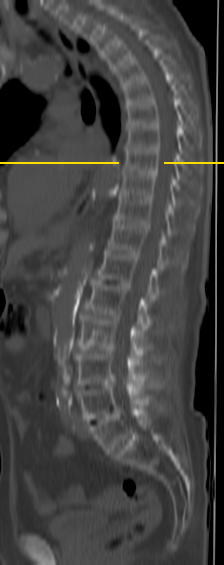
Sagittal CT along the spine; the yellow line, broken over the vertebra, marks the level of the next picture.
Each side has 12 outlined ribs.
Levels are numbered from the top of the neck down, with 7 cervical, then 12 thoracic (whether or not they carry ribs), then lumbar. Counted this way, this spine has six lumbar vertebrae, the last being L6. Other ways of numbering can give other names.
The line runs through the body of T9.
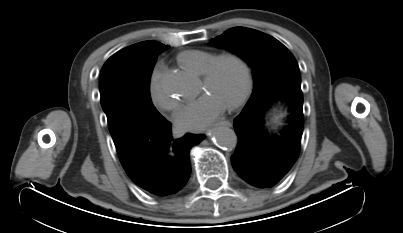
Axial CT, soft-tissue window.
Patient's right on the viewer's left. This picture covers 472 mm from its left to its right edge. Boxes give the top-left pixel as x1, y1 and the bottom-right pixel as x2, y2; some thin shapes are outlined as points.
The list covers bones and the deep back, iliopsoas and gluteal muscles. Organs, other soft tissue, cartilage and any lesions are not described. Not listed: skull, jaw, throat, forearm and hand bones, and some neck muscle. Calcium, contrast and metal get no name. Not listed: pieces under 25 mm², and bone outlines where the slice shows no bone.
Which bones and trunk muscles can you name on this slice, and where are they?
| Structure | Location |
|---|---|
| part of T8 | x1=214 y1=203 x2=217 y2=215 |
| T9 vertebra | x1=185 y1=149 x2=245 y2=206 |
| left 4th rib | x1=274 y1=35 x2=290 y2=47 |
| left 5th rib | x1=299 y1=61 x2=305 y2=71 |
| left 6th rib | x1=301 y1=81 x2=307 y2=92 |
| left 7th rib | x1=303 y1=103 x2=309 y2=114 |
| left 8th rib | x1=301 y1=130 x2=308 y2=149 |
| left 9th rib | x1=273 y1=173 x2=294 y2=192 |
| right 4th rib | x1=104 y1=46 x2=120 y2=58 |
| right 5th rib | x1=90 y1=68 x2=97 y2=79 |
| right 6th rib | x1=92 y1=90 x2=99 y2=101 |
| right 7th rib | x1=100 y1=113 x2=106 y2=126 |
| right 8th rib | x1=107 y1=137 x2=115 y2=159 |
| right 9th rib | x1=130 y1=185 x2=155 y2=203 |
| sternum | x1=177 y1=29 x2=206 y2=43 |
| left humerus | x1=351 y1=98 x2=369 y2=117 |
| right humerus | x1=38 y1=129 x2=55 y2=148 |
| left deep back muscles | x1=220 y1=196 x2=258 y2=212 |
| right deep back muscles | x1=177 y1=199 x2=211 y2=213 |